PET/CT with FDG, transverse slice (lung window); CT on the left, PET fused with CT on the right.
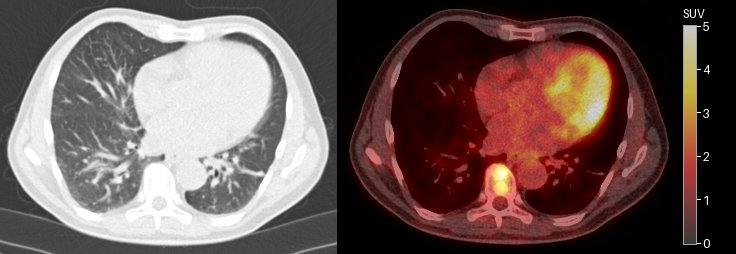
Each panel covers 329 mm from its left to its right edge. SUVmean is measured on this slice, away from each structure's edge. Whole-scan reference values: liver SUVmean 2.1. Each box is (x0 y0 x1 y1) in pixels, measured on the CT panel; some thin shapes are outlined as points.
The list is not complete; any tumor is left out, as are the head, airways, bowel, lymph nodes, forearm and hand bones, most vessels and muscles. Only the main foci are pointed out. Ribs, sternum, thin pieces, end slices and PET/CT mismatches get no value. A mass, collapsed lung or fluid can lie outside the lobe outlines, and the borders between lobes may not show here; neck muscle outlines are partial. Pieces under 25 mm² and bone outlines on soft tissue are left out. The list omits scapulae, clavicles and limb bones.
The slice passes through the chest.
[{"structure": "left lower lobe", "location": "(184 148 268 213)", "uptake": "SUVmean 0.7, well below the liver"}, {"structure": "right lower lobe", "location": "(52 116 145 212)", "uptake": "SUVmean 0.7, well below the liver"}, {"structure": "right middle lobe", "location": "(50 22 185 127)", "uptake": "SUVmean 0.5, well below the liver"}, {"structure": "left upper lobe", "location": "outline 230,33 248,34 260,40 274,54 285,79 285,122 268,169 231,147 248,143 265,124 275,88 273,68 254,47 221,38", "uptake": "SUVmean 0.5, well below the liver"}, {"structure": "myocardium", "location": "(202 53 268 136)", "uptake": "SUVmean 3.8, above the liver"}, {"structure": "left atrium", "location": "(150 111 218 152)", "uptake": "SUVmean 1.8, similar to the liver"}, {"structure": "right atrium", "location": "(135 62 168 113)", "uptake": "SUVmean 1.6, below the liver"}, {"structure": "left ventricle", "location": "(209 65 255 126) and (199 93 205 104)", "uptake": "SUVmean 3.2, above the liver"}, {"structure": "right ventricle", "location": "(166 43 237 84)", "uptake": "SUVmean 1.6, below the liver"}, {"structure": "aorta", "location": "(176 160 206 189) and (167 82 194 107)", "uptake": "SUVmean 1.8, similar to the liver"}, {"structure": "left deep back muscles", "location": "(162 217 201 233)", "uptake": "SUVmean 0.9"}, {"structure": "right deep back muscles", "location": "(116 216 152 232)", "uptake": "SUVmean 0.9"}, {"structure": "sternum", "location": "(164 26 197 39)"}, {"structure": "vertebrae (parts of two levels)", "location": "(125 164 190 223) and (154 216 159 226)", "uptake": "SUVmean 2.0 outside the focus"}, {"structure": "right ribs", "location": "(50 65 58 87) and (45 122 52 144) and (52 159 61 186) and (75 208 101 219)"}, {"structure": "left ribs", "location": "(286 97 291 118) and (276 142 285 158) and (258 173 271 196) and (175 195 181 204) and (212 214 241 226)"}]
Focal uptake in the spine, at (157 168 166 182): peak SUV 4.9 in this picture.